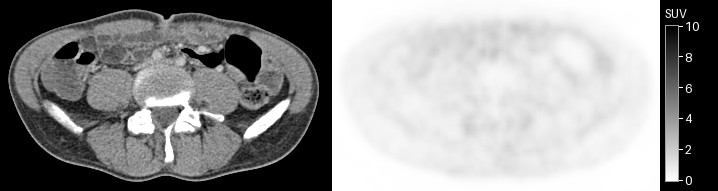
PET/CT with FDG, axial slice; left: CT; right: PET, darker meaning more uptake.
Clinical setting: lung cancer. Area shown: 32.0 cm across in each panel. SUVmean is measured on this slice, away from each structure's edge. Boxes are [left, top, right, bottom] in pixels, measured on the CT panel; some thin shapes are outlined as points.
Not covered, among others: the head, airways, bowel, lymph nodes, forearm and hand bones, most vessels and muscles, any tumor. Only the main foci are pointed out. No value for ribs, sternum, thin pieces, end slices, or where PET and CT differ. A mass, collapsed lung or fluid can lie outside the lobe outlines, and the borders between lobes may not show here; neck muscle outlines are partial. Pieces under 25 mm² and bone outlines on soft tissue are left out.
Lower abdomen, at the iliac crests.
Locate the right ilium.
Outline 44,102 58,107 80,127 81,131 75,132 66,124 61,123 48,112.
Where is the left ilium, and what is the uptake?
Outline 285,99 289,99 289,104 280,117 254,137 244,138 250,125; SUVmean 1.1.
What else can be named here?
Left common iliac artery: [176, 56, 184, 66]
Vertebrae (parts of two levels): outline 185,92 189,93 187,104 195,112 200,112 198,126 187,120 178,121 184,109 183,104 147,104 148,98 166,99 and [128, 109, 151, 129] and [204, 112, 223, 120] and [176, 122, 192, 131] and [133, 124, 154, 132] and [165, 125, 172, 160]; SUVmean 1.3
Left psoas: [195, 69, 237, 111]; SUVmean 0.9
Left iliac vein: [158, 59, 172, 64]
Right deep back muscles: [90, 127, 163, 172]; SUVmean 0.8
Left deep back muscles: [175, 127, 237, 172]; SUVmean 0.9
Right common iliac artery: [152, 50, 161, 60]
Right psoas: [88, 69, 132, 108]; SUVmean 0.9
Right iliac vein: [141, 61, 151, 66]